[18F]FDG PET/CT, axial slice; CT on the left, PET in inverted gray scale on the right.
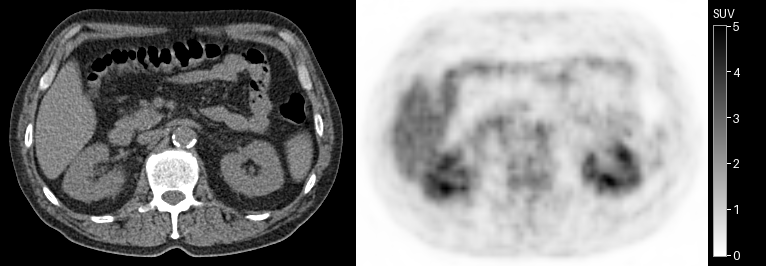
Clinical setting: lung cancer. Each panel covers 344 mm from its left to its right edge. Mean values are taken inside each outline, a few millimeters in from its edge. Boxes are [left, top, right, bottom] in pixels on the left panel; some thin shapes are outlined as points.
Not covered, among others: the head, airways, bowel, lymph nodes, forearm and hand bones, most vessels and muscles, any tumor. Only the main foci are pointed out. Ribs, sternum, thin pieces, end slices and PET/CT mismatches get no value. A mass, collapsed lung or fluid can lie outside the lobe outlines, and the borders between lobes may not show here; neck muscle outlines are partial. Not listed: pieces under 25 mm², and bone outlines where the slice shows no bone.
Abdominal level.
| Structure | Location | Uptake |
|---|---|---|
| left kidney | [220, 141, 282, 195] | SUVmean 3.3, above the liver |
| right kidney | [62, 144, 124, 201] | SUVmean 3.3, above the liver |
| liver | [36, 61, 95, 178] | SUVmean 2.5 |
| pancreas | [126, 102, 159, 129] | SUVmean 2.2, similar to the liver |
| spleen | [287, 133, 312, 180] | - |
| aorta | [173, 125, 195, 144] | SUVmean 2.5, similar to the liver |
| inferior vena cava | [137, 130, 156, 143] | - |
| left deep back muscles | [180, 208, 249, 243] | SUVmean 0.7 |
| right deep back muscles | [94, 215, 169, 243] | SUVmean 0.7 |
| left psoas | [199, 184, 205, 192] | - |
| right psoas | [137, 176, 145, 194] | - |
| vertebra | [140, 151, 199, 238] | SUVmean 2.1 |
| right ribs | [40, 78, 45, 86] and [25, 124, 32, 146] and [43, 187, 56, 203] and [91, 216, 112, 221] | - |
| left ribs | [314, 115, 322, 134] and [305, 175, 315, 192] and [246, 213, 269, 218] | - |
Increased uptake in or close to the left kidney lies at [245, 175, 260, 185] and [263, 152, 271, 160]; brightest of these: peak above SUV 5, the top of the scale. On PET there is increased uptake at [83, 183, 97, 193], in or next to the right kidney (peak above SUV 5, the top of the scale).